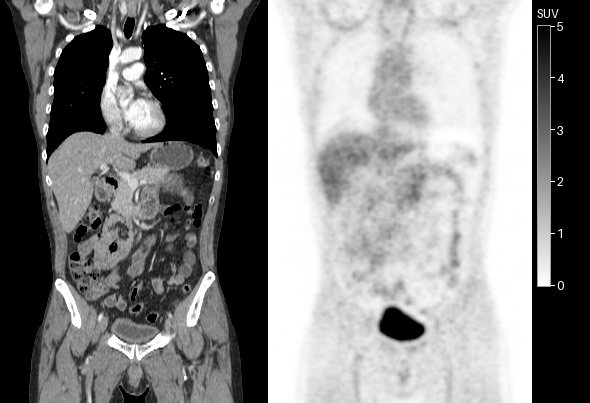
FDG PET/CT, coronal reformat; CT on the left, PET in inverted gray scale on the right.
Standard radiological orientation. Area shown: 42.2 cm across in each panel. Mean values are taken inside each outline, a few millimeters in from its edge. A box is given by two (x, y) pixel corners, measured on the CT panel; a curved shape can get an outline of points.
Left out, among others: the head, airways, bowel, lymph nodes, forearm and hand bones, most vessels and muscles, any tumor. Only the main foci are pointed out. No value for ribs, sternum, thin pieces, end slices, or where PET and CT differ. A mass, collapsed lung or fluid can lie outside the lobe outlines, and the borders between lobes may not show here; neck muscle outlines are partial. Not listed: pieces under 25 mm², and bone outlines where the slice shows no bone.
The plane lies in the middle of the trunk.
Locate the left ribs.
At (166, 24)-(178, 29) and (188, 32)-(195, 38) and (200, 45)-(205, 53) and (206, 64)-(211, 70) and (209, 81)-(213, 89) and (212, 99)-(217, 108) and (214, 120)-(218, 128) and (216, 144)-(219, 155) and (214, 172)-(217, 181) and (209, 197)-(213, 203).
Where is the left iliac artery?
At (167, 313)-(171, 320).
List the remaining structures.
Liver: (48, 131)-(156, 231); mean SUV 1.9
Lower lobe of the right lung: (46, 58)-(105, 156); mean SUV 0.3
Portal or splenic vein: (119, 172)-(145, 188) and (100, 163)-(107, 170); mean SUV 1.5
Left ventricle: (134, 103)-(158, 130); mean SUV 1.4
Right iliopsoas muscle: (71, 291)-(95, 355); mean SUV 0.8
Pulmonary artery: (122, 64)-(142, 80); mean SUV 1.8
Left atrium: (125, 97)-(145, 125); mean SUV 1.6
Left gluteus medius: (207, 294)-(222, 327); mean SUV 0.8
Heart muscle: outline (148, 99) (155, 99) (162, 105) (166, 112) (166, 126) (157, 136) (142, 138) (134, 134) (132, 126) (141, 131) (150, 131) (159, 123) (159, 116) (152, 105) (148, 104); mean SUV 0.7
Right ribs: (83, 26)-(94, 33) and (66, 36)-(72, 40) and (56, 49)-(60, 57) and (49, 67)-(53, 76) and (49, 86)-(53, 95) and (46, 105)-(50, 113) and (43, 124)-(47, 136) and (43, 152)-(45, 160) and (46, 176)-(50, 185)
Middle lobe of the right lung: (98, 82)-(103, 89)
IVC: (111, 129)-(122, 140)
Right external iliac or femoral vein: (98, 317)-(107, 333)
Left pubis: (136, 334)-(166, 359); mean SUV 1.3
Right atrium: (98, 88)-(122, 128); mean SUV 1.5
Stomach with its contents: (150, 141)-(193, 170); mean SUV 0.6
Right pubis: (108, 336)-(133, 357); mean SUV 1.2
Left humerus: (210, 0)-(223, 12)
Bladder: (111, 319)-(157, 342); peak above the display maximum of SUV 5
Lower lobe of the left lung: (146, 79)-(215, 155); mean SUV 0.2
Right lobe of the thyroid: (120, 2)-(125, 18)
Left iliac bone: outline (208, 272) (213, 274) (213, 280) (203, 292) (199, 314) (195, 323) (188, 325) (186, 321) (188, 320) (188, 311) (200, 290) (200, 283) (203, 277); mean SUV 0.9
Right iliac bone: outline (57, 279) (61, 279) (65, 283) (72, 296) (80, 321) (78, 327) (71, 321) (71, 311) (66, 305) (62, 294) (56, 288); mean SUV 0.8
Upper lobe of the left lung: (142, 24)-(207, 115); mean SUV 0.3
Left clavicle: (166, 9)-(175, 18)
Left gluteus minimus: (200, 291)-(212, 331); mean SUV 0.8
Right clavicle: (84, 9)-(95, 20)
Pancreas: (112, 180)-(131, 216) and (132, 167)-(166, 183); mean SUV 1.6
Right gluteus minimus: (57, 296)-(67, 323); mean SUV 0.8
Right iliac or femoral artery: (97, 313)-(102, 321)
Upper lobe of the right lung: (60, 26)-(111, 83); mean SUV 0.3
Right humerus: (35, 0)-(52, 14); mean SUV 0.6
Aorta: (120, 49)-(140, 63) and (120, 92)-(133, 106); mean SUV 1.5
Left iliopsoas muscle: outline (199, 281) (199, 290) (185, 313) (185, 325) (187, 326) (189, 338) (192, 341) (198, 341) (201, 346) (195, 357) (188, 357) (183, 350) (183, 343) (173, 325) (172, 317) (175, 307) (195, 288); mean SUV 0.8
Left external iliac or femoral vein: (165, 319)-(170, 331)
Increased uptake in or close to the bladder lies at (112, 307)-(155, 340); peak above the display maximum of SUV 5.